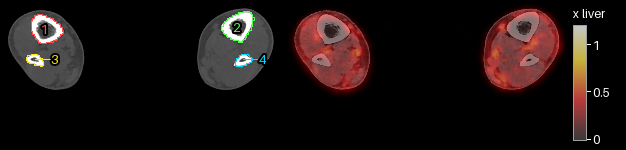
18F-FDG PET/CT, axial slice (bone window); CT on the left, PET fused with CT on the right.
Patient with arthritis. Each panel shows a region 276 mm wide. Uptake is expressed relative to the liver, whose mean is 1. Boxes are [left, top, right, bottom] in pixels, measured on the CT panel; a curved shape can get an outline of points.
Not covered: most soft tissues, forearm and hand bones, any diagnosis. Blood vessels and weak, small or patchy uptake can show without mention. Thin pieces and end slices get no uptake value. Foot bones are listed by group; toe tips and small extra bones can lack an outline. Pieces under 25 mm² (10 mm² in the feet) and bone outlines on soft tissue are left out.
Lower legs.
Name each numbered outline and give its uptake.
1: right tibia, mean uptake 0.1 times the liver's
2: left tibia, mean uptake 0.1 times the liver's
3: right fibula
4: left fibula